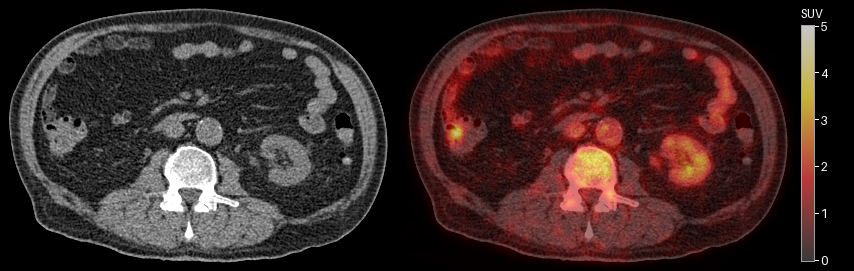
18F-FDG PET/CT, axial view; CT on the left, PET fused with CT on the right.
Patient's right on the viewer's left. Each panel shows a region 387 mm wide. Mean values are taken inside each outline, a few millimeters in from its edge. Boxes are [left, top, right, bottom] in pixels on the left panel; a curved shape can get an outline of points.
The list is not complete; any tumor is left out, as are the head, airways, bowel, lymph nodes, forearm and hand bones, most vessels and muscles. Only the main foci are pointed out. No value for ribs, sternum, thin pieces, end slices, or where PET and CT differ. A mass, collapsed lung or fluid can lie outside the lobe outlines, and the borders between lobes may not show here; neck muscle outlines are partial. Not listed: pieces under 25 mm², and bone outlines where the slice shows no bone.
The slice passes through the abdomen.
On this slice:
- Left kidney: [262, 134, 310, 186]; SUVmean 2.4
- Aorta: [195, 117, 222, 144]; SUVmean 1.9
- Inferior vena cava: [165, 120, 184, 136]; SUVmean 1.9
- Left deep back muscles: [197, 205, 268, 246]; SUVmean 0.8
- Right deep back muscles: [101, 200, 181, 246]; SUVmean 0.8
- Left psoas: [218, 157, 241, 193]; SUVmean 0.8
- Right psoas: [138, 153, 162, 189]; SUVmean 0.9
- Vertebrae (parts of two levels): [160, 147, 237, 209] and [169, 202, 182, 210] and [195, 204, 207, 210] and [185, 225, 193, 236]; SUVmean 2.8